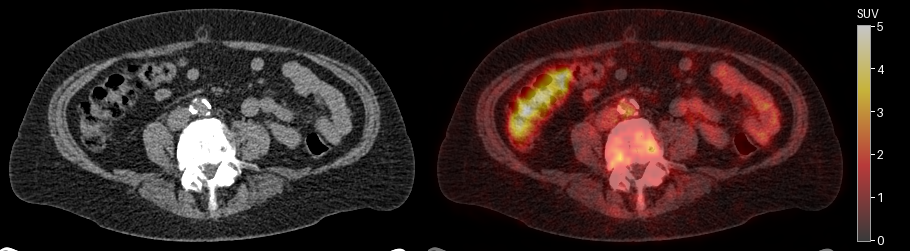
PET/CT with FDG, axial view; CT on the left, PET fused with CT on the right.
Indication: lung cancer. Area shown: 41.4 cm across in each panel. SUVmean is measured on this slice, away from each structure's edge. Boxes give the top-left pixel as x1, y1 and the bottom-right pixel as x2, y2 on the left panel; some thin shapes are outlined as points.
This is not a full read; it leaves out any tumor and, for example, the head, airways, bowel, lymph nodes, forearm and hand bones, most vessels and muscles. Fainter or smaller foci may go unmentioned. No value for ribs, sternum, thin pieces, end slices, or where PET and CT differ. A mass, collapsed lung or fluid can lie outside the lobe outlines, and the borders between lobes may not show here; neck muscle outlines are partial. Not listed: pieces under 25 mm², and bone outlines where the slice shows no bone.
Abdominal level.
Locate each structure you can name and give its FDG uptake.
| Structure | Location | Uptake |
|---|---|---|
| aorta | x1=197 y1=101 x2=205 y2=106 | - |
| inferior vena cava | x1=167 y1=107 x2=188 y2=128 | SUVmean 1.7 |
| left deep back muscles | x1=220 y1=175 x2=280 y2=214 | SUVmean 0.8 |
| right deep back muscles | x1=143 y1=183 x2=206 y2=217 | SUVmean 0.8 |
| left psoas | x1=235 y1=121 x2=268 y2=157 | SUVmean 0.9 |
| right psoas | x1=144 y1=123 x2=172 y2=165 | SUVmean 1.0 |
| vertebrae (parts of two levels) | x1=177 y1=118 x2=225 y2=165 and outline 229,147 234,150 237,160 254,164 257,168 241,168 240,173 234,176 223,171 212,189 212,197 207,181 215,177 223,161 210,159 209,155 225,154 and x1=181 y1=160 x2=202 y2=185 and x1=220 y1=172 x2=232 y2=185 and x1=187 y1=175 x2=200 y2=191 and x1=209 y1=197 x2=216 y2=206 | SUVmean 1.7 |
There is also increased uptake at x1=87 y1=91 x2=122 y2=129 and x1=128 y1=72 x2=138 y2=89 (highest among them: peak above SUV 5, the top of the scale), outside the named organs.